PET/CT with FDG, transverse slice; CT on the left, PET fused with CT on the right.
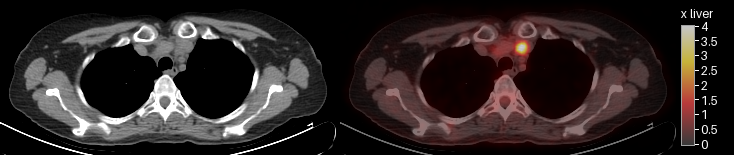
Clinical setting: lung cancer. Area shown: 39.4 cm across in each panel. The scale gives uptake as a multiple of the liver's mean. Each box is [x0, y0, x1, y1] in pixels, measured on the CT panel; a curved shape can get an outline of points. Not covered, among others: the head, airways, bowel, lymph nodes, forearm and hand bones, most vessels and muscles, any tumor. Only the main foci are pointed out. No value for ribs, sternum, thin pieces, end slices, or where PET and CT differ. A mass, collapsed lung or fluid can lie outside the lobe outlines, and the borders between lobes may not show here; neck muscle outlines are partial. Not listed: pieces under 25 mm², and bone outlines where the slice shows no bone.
Chest.
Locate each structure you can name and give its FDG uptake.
Outlined structures:
Upper lobe of the left lung: [174, 39, 252, 117]; about 0.1 x liver
Upper lobe of the right lung: [81, 45, 159, 116]; about 0.2 x liver
Left paraspinal muscles: [168, 113, 190, 129]; about 0.3 x liver
Right paraspinal muscles: [139, 113, 161, 129]; about 0.3 x liver
Left clavicle: [177, 23, 198, 37]; about 0.4 x liver
Right clavicle: [132, 26, 155, 41]; about 0.3 x liver
Left scapula: outline 273,84 280,85 281,90 270,94 264,108 246,122 245,131 224,134 226,126 241,123 265,103 269,88
Right scapula: outline 53,88 59,91 62,101 73,113 90,123 100,122 100,115 108,129 100,125 88,125 81,134 74,133 72,130 78,125 78,121 64,109 55,95 46,93 48,89
Vertebrae (parts of two levels): [155, 75, 175, 93] and [140, 94, 188, 116] and [162, 113, 167, 120]
Right ribs: [115, 39, 127, 47] and [83, 54, 93, 67] and [78, 89, 88, 106] and [149, 94, 152, 101] and [106, 114, 133, 123]
Left ribs: [203, 31, 216, 39] and [233, 39, 244, 52] and [251, 71, 257, 90] and [176, 92, 190, 112] and [205, 105, 244, 122]
Focal uptake in the chest, left of the midline, at [175, 41, 188, 54]: peak above the display maximum of 4 x liver.